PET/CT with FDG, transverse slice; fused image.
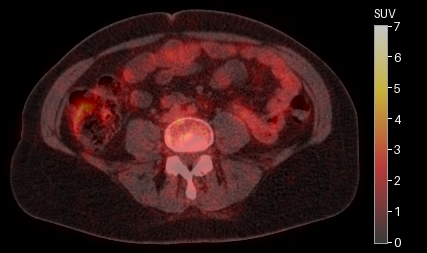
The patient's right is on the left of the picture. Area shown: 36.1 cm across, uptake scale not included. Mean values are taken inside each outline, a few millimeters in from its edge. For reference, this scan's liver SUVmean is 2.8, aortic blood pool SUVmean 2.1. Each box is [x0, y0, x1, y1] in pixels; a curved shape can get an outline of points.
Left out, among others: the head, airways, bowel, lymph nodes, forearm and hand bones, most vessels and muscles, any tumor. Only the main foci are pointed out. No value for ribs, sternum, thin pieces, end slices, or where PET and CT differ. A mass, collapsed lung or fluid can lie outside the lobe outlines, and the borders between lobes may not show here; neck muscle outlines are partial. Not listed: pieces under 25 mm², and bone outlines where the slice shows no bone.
Abdominal level.
Structures:
Left common iliac artery: [187, 104, 197, 113]
Right common iliac artery: [169, 105, 180, 113]
Left common iliac vein: [175, 111, 185, 116]
Right common iliac vein: [161, 113, 174, 123]
Left paraspinal muscles: [200, 165, 259, 209]; mean SUV 0.9
Right paraspinal muscles: [121, 170, 183, 210]; mean SUV 0.8
Left psoas muscle: [214, 113, 246, 149]; mean SUV 0.9
Right psoas muscle: [126, 119, 160, 156]; mean SUV 0.9
Vertebrae (parts of two levels): [164, 117, 213, 150] and [166, 156, 177, 172] and [201, 156, 211, 167] and outline 177,160 191,173 191,183 196,190 194,196 189,196 186,193 189,179 170,170 and [194, 160, 209, 175]; mean SUV 2.5